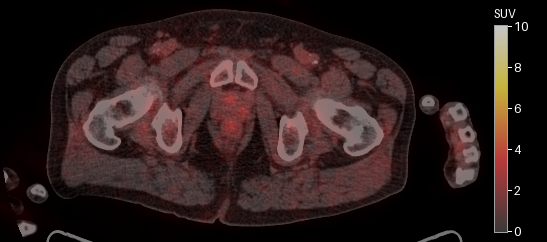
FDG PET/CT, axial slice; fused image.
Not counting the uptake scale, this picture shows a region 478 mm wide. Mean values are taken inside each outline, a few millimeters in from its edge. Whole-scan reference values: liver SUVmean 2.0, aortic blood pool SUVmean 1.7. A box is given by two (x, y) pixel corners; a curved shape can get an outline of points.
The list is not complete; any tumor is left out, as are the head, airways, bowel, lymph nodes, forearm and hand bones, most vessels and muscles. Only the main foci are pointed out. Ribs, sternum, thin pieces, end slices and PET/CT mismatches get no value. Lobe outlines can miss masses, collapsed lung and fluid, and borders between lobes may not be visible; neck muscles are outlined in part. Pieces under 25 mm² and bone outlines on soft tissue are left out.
Pelvis.
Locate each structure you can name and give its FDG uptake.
| Structure | Location | Uptake |
|---|---|---|
| left femoral artery | (311, 54)-(317, 62) | - |
| right femoral artery | (152, 43)-(160, 51) | - |
| right femoral vein | (164, 43)-(171, 50) | - |
| left gluteus maximus | (243, 154)-(388, 210) | SUVmean about 0.8 |
| right gluteus maximus | (71, 148)-(210, 204) | SUVmean about 0.5 |
| left iliopsoas | (324, 68)-(353, 99) | SUVmean about 1.0 |
| right iliopsoas | (118, 55)-(145, 80) | SUVmean about 0.9 |
| left ischium | (277, 115)-(307, 160) | SUVmean about 1.0 |
| left pubic body | (235, 60)-(257, 90) | SUVmean about 1.1 |
| right ischium | (152, 109)-(182, 153) | SUVmean about 1.2 |
| right pubic body | (211, 60)-(233, 87) | SUVmean about 1.4 |
| left femur | (312, 95)-(383, 155) | SUVmean about 0.6 |
| right femur | (83, 81)-(161, 149) | SUVmean about 0.6 |